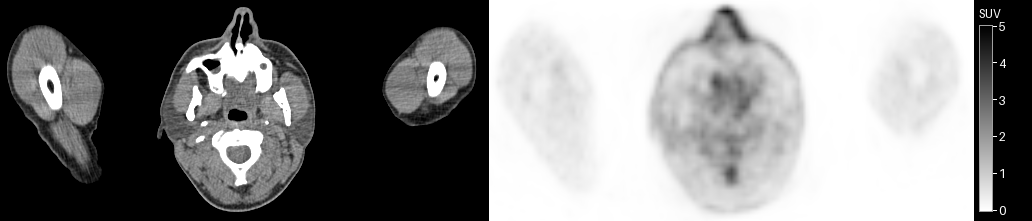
FDG PET/CT, axial slice; left: CT; right: PET, darker meaning more uptake.
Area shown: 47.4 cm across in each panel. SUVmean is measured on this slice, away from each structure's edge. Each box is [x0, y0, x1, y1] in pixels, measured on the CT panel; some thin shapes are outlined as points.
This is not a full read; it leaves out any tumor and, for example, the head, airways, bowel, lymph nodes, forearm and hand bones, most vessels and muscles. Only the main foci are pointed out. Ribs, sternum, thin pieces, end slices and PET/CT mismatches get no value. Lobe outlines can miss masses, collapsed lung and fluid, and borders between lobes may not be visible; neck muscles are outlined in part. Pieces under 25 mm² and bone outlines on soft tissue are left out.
Level of the upper cervical spine.
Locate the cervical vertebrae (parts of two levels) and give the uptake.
At [217, 130, 261, 185] and [213, 132, 221, 146] and [196, 136, 203, 142]; SUVmean 2.4.
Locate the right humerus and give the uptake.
At [39, 64, 61, 108]; SUVmean 0.4.
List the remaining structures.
Left humerus: [427, 61, 445, 95]; SUVmean 0.5
Focal uptake at the level of the upper neck, over 4 cm in front of the spine, at [230, 9, 257, 40]: peak SUV 4.7 in this picture. Focal uptake at the level of the upper neck, over 4 cm in front of the spine, at [217, 32, 222, 38]: peak SUV 3.4 in this picture.